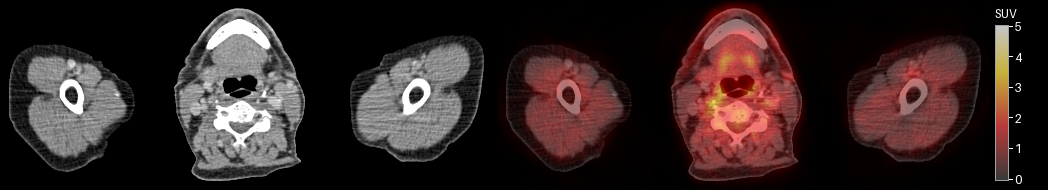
18F-FDG PET/CT, axial view; left: CT; right: fused PET/CT.
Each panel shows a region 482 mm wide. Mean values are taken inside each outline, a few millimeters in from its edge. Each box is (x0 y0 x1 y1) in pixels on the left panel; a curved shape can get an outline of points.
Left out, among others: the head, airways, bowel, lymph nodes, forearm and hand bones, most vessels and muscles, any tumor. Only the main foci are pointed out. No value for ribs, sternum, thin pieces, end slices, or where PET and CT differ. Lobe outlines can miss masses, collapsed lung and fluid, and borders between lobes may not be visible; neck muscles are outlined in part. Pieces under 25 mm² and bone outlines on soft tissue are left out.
Level of the middle cervical spine.
[{"structure": "left humerus", "location": "(402 78 429 115)", "uptake": "SUVmean about 0.6"}, {"structure": "right humerus", "location": "(60 79 83 114)", "uptake": "SUVmean about 0.7"}, {"structure": "cervical vertebra", "location": "outline 239,101 249,104 255,111 249,120 228,120 227,125 232,130 244,133 256,123 264,121 269,124 264,131 248,134 243,140 244,146 241,143 235,146 235,135 215,126 218,113 224,118 228,116 227,111 218,111 216,107 229,107 and (261 110 267 116)", "uptake": "SUVmean about 2.3"}]
Focal uptake at the level of the middle of the neck, right of the midline, in front of the spine, at (212 90 224 106): peak SUV 3.5 in this picture.